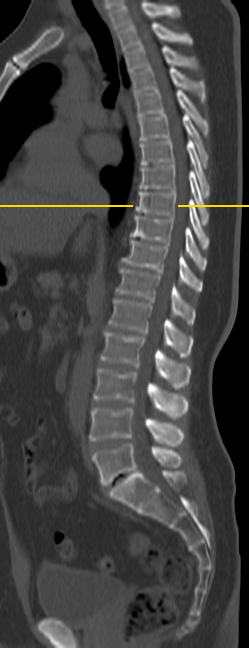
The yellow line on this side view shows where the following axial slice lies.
Level: T9.
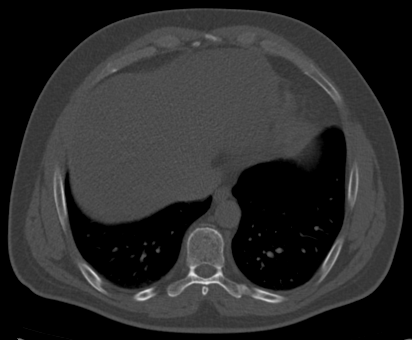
Axial CT, bone window.
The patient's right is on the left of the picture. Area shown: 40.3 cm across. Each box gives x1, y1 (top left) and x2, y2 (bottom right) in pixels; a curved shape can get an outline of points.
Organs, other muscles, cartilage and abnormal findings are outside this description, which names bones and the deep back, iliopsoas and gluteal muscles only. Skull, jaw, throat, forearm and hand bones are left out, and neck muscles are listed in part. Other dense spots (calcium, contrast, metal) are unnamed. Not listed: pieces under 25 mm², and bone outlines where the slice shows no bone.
[{"structure": "part of T8", "location": "x1=202 y1=286 x2=207 y2=294"}, {"structure": "T9", "location": "x1=168 y1=227 x2=241 y2=297"}, {"structure": "left rib 6", "location": "outline 313,68 335,88 341,103 336,103 324,88 305,72 315,75 316,72"}, {"structure": "left rib 7", "location": "x1=348 y1=165 x2=358 y2=209"}, {"structure": "left rib 8", "location": "outline 339,239 341,239 341,246 335,261 326,275 317,283 322,275 322,264"}, {"structure": "left rib 9", "location": "x1=242 y1=285 x2=284 y2=301"}, {"structure": "right rib 6", "location": "x1=97 y1=64 x2=116 y2=80"}, {"structure": "right rib 7", "location": "x1=54 y1=170 x2=65 y2=234"}, {"structure": "right rib 8", "location": "outline 79,262 89,267 101,279 101,288 107,294 91,285 83,275"}, {"structure": "right rib 9", "location": "x1=134 y1=287 x2=155 y2=300"}, {"structure": "left paraspinal muscles", "location": "x1=210 y1=287 x2=261 y2=314"}, {"structure": "right paraspinal muscles", "location": "x1=151 y1=287 x2=199 y2=311"}]